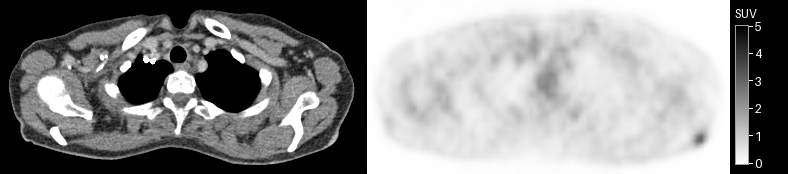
[18F]FDG PET/CT, axial slice; left: CT; right: PET, darker meaning more uptake.
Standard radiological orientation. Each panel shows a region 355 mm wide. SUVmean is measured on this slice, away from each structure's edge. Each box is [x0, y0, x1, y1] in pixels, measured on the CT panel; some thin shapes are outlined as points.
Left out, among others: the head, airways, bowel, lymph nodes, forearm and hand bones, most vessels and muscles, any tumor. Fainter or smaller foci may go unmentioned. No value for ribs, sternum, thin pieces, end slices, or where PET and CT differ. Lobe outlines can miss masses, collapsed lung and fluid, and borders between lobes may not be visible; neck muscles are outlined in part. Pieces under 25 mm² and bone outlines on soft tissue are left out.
The slice passes through the thoracic inlet.
[{"structure": "left upper lobe", "location": "[195, 50, 259, 111]", "uptake": "SUVmean 0.5"}, {"structure": "right upper lobe", "location": "[118, 56, 171, 101]", "uptake": "SUVmean 0.4"}, {"structure": "left deep back muscles", "location": "[185, 115, 211, 135]", "uptake": "SUVmean 0.7"}, {"structure": "right deep back muscles", "location": "[151, 112, 174, 132]", "uptake": "SUVmean 0.8"}, {"structure": "left clavicle", "location": "[205, 19, 230, 39]", "uptake": "SUVmean 1.0"}, {"structure": "right clavicle", "location": "[122, 28, 146, 50]"}, {"structure": "right humerus", "location": "[36, 75, 67, 106]", "uptake": "SUVmean 0.7"}, {"structure": "left scapula", "location": "outline 305,92 312,92 318,103 300,115 302,135 295,148 289,151 293,129 279,125", "uptake": "SUVmean 1.1"}, {"structure": "right scapula", "location": "[49, 94, 91, 118] and [50, 127, 65, 144]", "uptake": "SUVmean 1.1"}, {"structure": "vertebrae (parts of two levels)", "location": "[168, 72, 194, 92] and [165, 98, 171, 103] and [188, 99, 196, 106] and [165, 101, 191, 134] and [195, 106, 213, 118] and [148, 109, 160, 118]", "uptake": "SUVmean 2.0"}, {"structure": "right ribs", "location": "[120, 62, 130, 71] and [106, 84, 119, 97] and [125, 104, 151, 114]"}, {"structure": "left ribs", "location": "[231, 50, 244, 61] and [260, 70, 270, 85] and [241, 99, 267, 115] and [198, 100, 225, 114]"}]